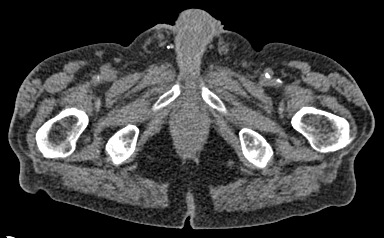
Axial CT, soft-tissue window.
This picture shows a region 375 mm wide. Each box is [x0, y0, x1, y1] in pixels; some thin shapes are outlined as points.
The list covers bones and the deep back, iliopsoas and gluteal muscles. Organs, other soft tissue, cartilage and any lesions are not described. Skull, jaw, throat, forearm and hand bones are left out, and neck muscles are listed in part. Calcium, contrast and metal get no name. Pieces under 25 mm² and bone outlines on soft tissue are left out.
The slice passes through the pelvis.
Labeled structures:
- Left ischium: [239, 129, 272, 168]
- Left pubic bone: [201, 85, 226, 114]
- Right ischium: [105, 125, 138, 163]
- Right pubic bone: [153, 84, 180, 111]
- Left femur: [292, 107, 349, 151]
- Right femur: [36, 108, 87, 157]
- Left gluteus maximus: [213, 162, 335, 211]
- Right gluteus maximus: [45, 162, 166, 206]
- Left iliopsoas: [288, 85, 309, 106]
- Right iliopsoas: [65, 84, 90, 106]